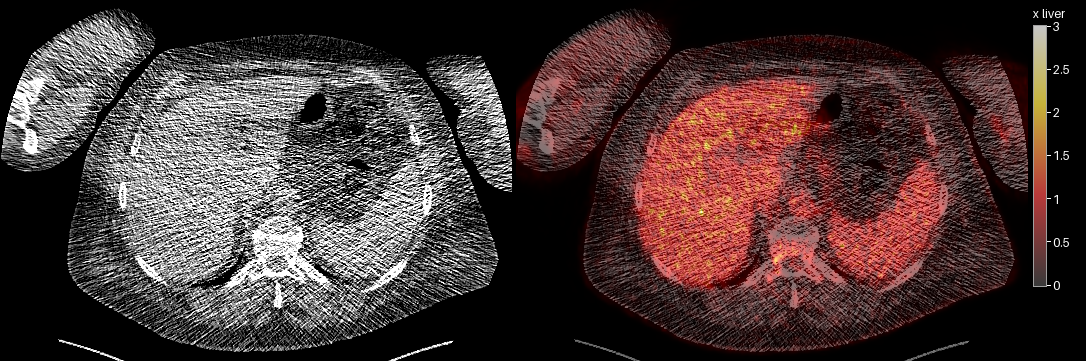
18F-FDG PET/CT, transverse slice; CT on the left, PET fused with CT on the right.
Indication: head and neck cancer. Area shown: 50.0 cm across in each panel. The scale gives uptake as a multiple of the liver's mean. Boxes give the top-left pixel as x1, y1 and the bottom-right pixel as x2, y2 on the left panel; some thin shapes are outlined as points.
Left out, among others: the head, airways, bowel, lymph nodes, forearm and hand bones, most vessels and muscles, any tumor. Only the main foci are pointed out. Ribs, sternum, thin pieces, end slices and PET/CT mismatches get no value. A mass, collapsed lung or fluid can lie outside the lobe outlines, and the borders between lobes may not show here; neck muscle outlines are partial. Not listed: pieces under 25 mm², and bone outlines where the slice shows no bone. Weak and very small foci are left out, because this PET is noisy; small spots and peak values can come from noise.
Abdomen.
The liver is at x1=127 y1=76 x2=320 y2=281, mean uptake on this slice 1.1 times the whole liver's mean. Left lower lobe at x1=312 y1=262 x2=331 y2=277. Right lower lobe: x1=201 y1=271 x2=231 y2=286. Spleen, x1=310 y1=162 x2=420 y2=278, mean uptake 1.0 times the liver's. The stomach is at x1=296 y1=92 x2=332 y2=132, mean uptake 0.2 times the liver's. The aorta is at x1=272 y1=187 x2=297 y2=217, mean uptake 0.9 times the liver's. Inferior vena cava at x1=236 y1=184 x2=252 y2=198. Portal and splenic vein: x1=233 y1=130 x2=244 y2=148. Left deep back muscles, x1=283 y1=282 x2=341 y2=319, mean uptake 0.3 times the liver's. Right deep back muscles, x1=202 y1=282 x2=271 y2=321, mean uptake 0.3 times the liver's. Right humerus x1=7 y1=91 x2=37 y2=153: mean uptake 0.2 times the liver's. Vertebrae (parts of two levels), x1=249 y1=233 x2=304 y2=281 and x1=274 y1=284 x2=281 y2=305, mean uptake 1.0 times the liver's. Right ribs: x1=131 y1=136 x2=139 y2=153 and x1=120 y1=182 x2=125 y2=207 and x1=136 y1=256 x2=165 y2=284 and x1=226 y1=261 x2=252 y2=286. The left ribs are at x1=410 y1=126 x2=418 y2=144 and x1=423 y1=184 x2=430 y2=213 and x1=299 y1=259 x2=326 y2=282 and x1=369 y1=261 x2=405 y2=289.